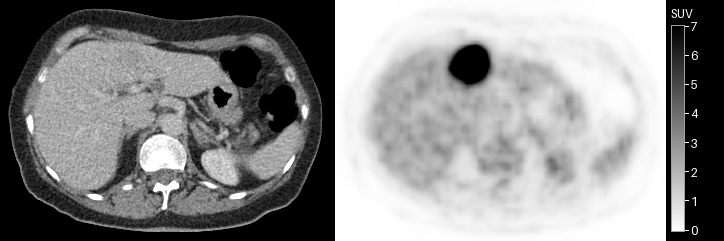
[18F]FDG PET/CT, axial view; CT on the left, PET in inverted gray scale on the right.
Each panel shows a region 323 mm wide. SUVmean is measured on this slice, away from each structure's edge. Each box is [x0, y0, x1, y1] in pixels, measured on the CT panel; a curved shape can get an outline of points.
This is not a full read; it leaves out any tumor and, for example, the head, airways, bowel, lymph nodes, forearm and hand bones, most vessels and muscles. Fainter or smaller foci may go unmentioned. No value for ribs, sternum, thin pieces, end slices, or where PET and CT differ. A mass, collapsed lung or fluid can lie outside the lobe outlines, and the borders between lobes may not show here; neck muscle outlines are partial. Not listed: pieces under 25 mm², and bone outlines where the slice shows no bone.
Abdominal level.
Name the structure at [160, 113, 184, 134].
Aorta, SUVmean 1.6.
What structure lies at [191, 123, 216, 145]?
Left adrenal gland.
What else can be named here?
Vertebra: [140, 135, 185, 169] and [154, 181, 177, 208]; SUVmean 2.5
Left deep back muscles: [171, 187, 230, 214]; SUVmean 0.8
Right deep back muscles: [100, 190, 159, 216]; SUVmean 0.8
Right adrenal gland: [120, 127, 136, 146]
Stomach: [208, 80, 241, 123]; SUVmean 1.8
Spleen: [245, 124, 301, 179]; SUVmean 2.2
Pancreas: [248, 126, 258, 142]
Portal and splenic vein: [128, 72, 153, 92] and [97, 92, 116, 100] and [218, 132, 225, 137]
Left kidney: [202, 149, 237, 185]; SUVmean 2.8
Liver: [34, 41, 225, 189]; SUVmean 2.2
Left ribs: [285, 67, 293, 80] and [302, 104, 307, 117] and [285, 156, 293, 171] and [231, 192, 245, 197]
Right ribs: [40, 69, 47, 82] and [28, 115, 33, 131] and [46, 166, 57, 179] and [88, 193, 101, 199]
Inferior vena cava: [125, 110, 154, 128]; SUVmean 1.9
There is also increased uptake at [112, 44, 156, 87] (peak above SUV 7, the top of the scale).